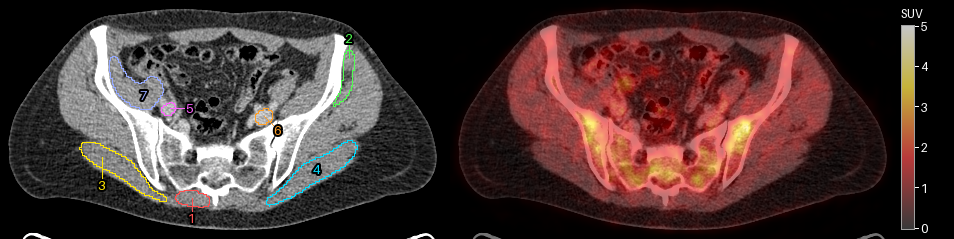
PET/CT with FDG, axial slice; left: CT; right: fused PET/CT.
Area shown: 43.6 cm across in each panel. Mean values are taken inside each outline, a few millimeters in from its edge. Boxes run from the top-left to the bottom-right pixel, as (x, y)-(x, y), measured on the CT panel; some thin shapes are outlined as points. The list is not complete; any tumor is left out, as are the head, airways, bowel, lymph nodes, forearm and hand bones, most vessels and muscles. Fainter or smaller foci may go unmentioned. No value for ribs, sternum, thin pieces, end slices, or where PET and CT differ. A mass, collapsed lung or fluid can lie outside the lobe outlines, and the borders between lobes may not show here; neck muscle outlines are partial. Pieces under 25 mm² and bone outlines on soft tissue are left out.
Pelvic level.
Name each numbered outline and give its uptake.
1: right paraspinal muscles, mean SUV 0.9
2: left gluteus minimus, mean SUV 1.1
3: right gluteus maximus, mean SUV 0.7
4: left gluteus maximus, mean SUV 0.8
5: right iliac vein
6: left iliac vein, mean SUV 1.9
7: right iliopsoas muscle, mean SUV 1.2
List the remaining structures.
Left iliac artery: (269, 102)-(277, 110)
Right iliac artery: (159, 97)-(166, 104)
Left paraspinal muscles: (224, 191)-(251, 207); mean SUV 0.8
Left gluteus medius: outline (358, 60) (368, 65) (377, 83) (379, 99) (374, 118) (368, 126) (347, 130) (305, 158) (299, 158) (299, 148) (309, 131) (352, 92) (353, 71); mean SUV 1.1
Right gluteus medius: (58, 63)-(132, 152); mean SUV 1.1
Right gluteus minimus: outline (87, 43) (91, 43) (94, 50) (95, 84) (111, 107) (99, 101) (87, 89) (82, 73) (82, 53); mean SUV 1.1
Left iliopsoas muscle: (270, 45)-(334, 113); mean SUV 1.2
Left iliac bone: outline (336, 34) (348, 40) (340, 65) (339, 90) (328, 106) (309, 123) (298, 143) (291, 170) (273, 187) (276, 159) (272, 159) (270, 148) (278, 122) (306, 113) (323, 96) (335, 64); mean SUV 2.5
Right iliac bone: outline (101, 25) (106, 27) (106, 61) (112, 89) (130, 107) (157, 119) (155, 167) (162, 189) (156, 187) (139, 166) (129, 123) (96, 84) (98, 51) (90, 31); mean SUV 2.3
Sacrum: (156, 125)-(275, 204); mean SUV 2.3